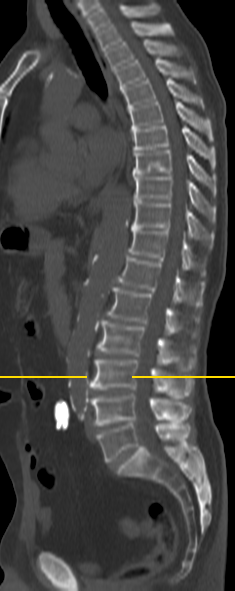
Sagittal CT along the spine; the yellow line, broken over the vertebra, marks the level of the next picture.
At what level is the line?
The slice is at L3.
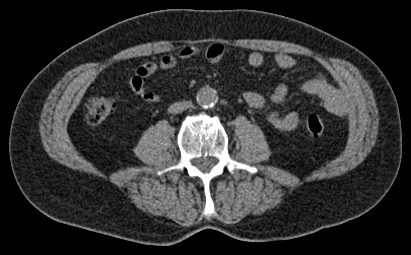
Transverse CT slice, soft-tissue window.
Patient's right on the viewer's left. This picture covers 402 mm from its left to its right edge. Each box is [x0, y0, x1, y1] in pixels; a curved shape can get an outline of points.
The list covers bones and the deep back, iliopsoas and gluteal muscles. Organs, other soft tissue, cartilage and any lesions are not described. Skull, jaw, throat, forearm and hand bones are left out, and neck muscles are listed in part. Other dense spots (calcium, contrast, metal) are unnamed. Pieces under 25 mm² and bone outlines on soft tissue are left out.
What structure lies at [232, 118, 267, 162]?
Left psoas.
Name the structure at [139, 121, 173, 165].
Right psoas.
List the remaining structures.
Left deep back muscles: [215, 174, 276, 220]
Right deep back muscles: [132, 177, 202, 222]
L3 vertebra: outline 199,115 218,118 227,135 229,160 256,169 229,169 225,165 221,173 211,177 208,181 208,194 213,204 211,214 205,214 206,195 202,178 196,174 191,176 185,166 171,168 182,160 179,134 183,121